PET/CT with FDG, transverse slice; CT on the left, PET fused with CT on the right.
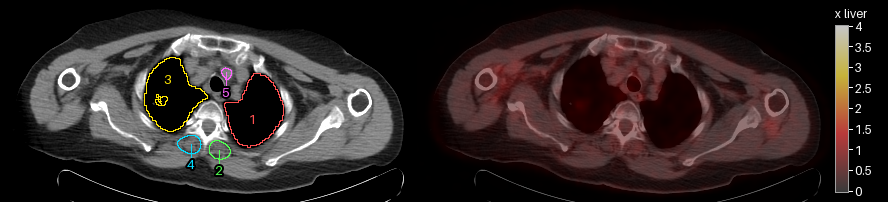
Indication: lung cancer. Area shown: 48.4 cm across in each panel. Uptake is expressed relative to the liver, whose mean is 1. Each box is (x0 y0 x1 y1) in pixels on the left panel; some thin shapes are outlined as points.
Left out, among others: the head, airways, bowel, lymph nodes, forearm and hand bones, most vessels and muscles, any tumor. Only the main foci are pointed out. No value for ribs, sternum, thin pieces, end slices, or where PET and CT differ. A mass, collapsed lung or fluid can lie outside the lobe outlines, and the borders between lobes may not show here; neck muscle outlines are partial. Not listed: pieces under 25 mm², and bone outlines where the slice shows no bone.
Level of the thoracic inlet.
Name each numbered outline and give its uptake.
1: left upper lobe, mean uptake 0.2 times the liver's
2: left deep back muscles, mean uptake 0.5 times the liver's
3: right upper lobe, mean uptake 0.3 times the liver's
4: right deep back muscles, mean uptake 0.4 times the liver's
5: left thyroid lobe
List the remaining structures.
Left clavicle: (237 51 247 62)
Left humerus: (347 89 371 116); mean uptake 0.4 times the liver's
Right humerus: (58 68 79 89); mean uptake 0.5 times the liver's
Left scapula: outline 334,108 338,108 343,116 337,127 324,130 308,145 282,156 273,164 268,163 271,158 310,141 321,122; mean uptake 0.3 times the liver's
Right scapula: outline 100,101 105,103 109,117 116,127 139,137 149,146 149,149 145,149 138,140 126,137 114,130 106,113 100,109 94,110 92,107 93,103
Sternum: (194 35 244 52)
Vertebrae (parts of two levels): (197 101 222 121) and (185 120 205 137) and (207 124 227 140); mean uptake 0.5 times the liver's
Right ribs: (165 44 178 57) and (136 73 144 98) and (139 112 152 128) and (187 115 196 123)
Left ribs: (254 57 266 73) and (281 88 291 112) and (276 115 292 137) and (222 121 226 130)